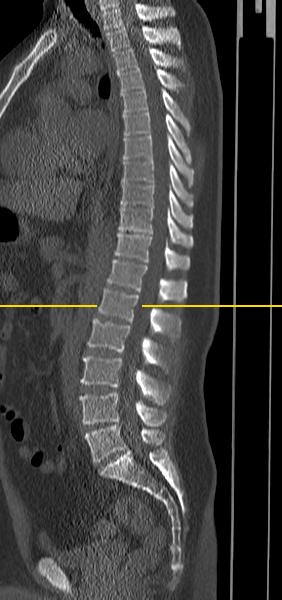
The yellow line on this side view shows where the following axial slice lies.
Level: L1.
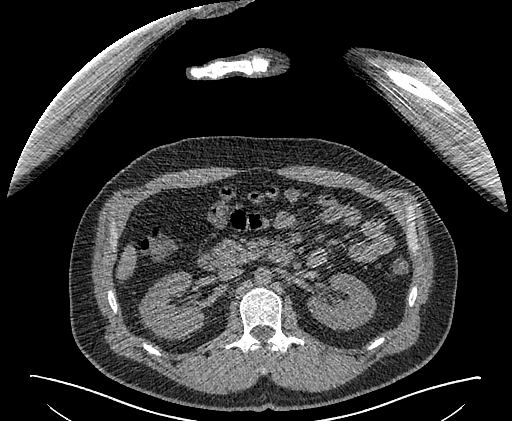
CT, axial slice, soft-tissue window.
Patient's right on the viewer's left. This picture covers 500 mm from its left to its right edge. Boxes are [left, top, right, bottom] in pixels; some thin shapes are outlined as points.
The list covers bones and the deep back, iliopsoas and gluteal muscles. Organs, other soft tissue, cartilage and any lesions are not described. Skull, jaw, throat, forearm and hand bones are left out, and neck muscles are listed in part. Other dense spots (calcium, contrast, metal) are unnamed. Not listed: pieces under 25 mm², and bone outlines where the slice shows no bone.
[{"structure": "L1 vertebra", "location": "outline 257,288 273,292 279,298 280,331 284,337 302,340 302,344 291,342 285,351 280,350 269,340 277,331 275,328 268,323 257,323 248,331 257,342 245,351 237,345 226,348 243,337 240,303 244,295"}, {"structure": "left 10th rib", "location": "[409, 288, 416, 305]"}, {"structure": "left 11th rib", "location": "[369, 338, 384, 348]"}, {"structure": "right 10th rib", "location": "[109, 291, 116, 311]"}, {"structure": "right 11th rib", "location": "[144, 345, 159, 354]"}, {"structure": "left deep back muscles", "location": "[271, 346, 353, 388]"}, {"structure": "right deep back muscles", "location": "[180, 351, 259, 390]"}, {"structure": "left psoas", "location": "[286, 303, 294, 325]"}, {"structure": "right psoas", "location": "[228, 306, 239, 331]"}]